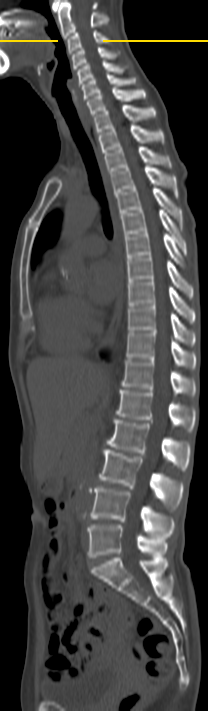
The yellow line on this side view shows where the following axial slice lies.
Level: C3.
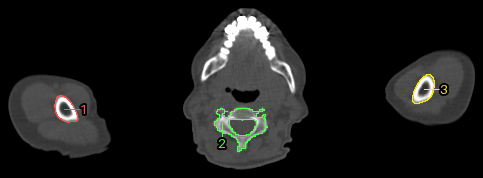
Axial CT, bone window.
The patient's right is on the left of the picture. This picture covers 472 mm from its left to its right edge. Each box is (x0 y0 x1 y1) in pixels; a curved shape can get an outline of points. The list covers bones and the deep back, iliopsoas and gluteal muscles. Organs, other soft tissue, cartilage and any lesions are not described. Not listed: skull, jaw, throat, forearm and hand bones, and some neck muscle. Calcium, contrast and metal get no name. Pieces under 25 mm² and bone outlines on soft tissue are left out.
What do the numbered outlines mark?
1: right humerus
2: C3
3: left humerus